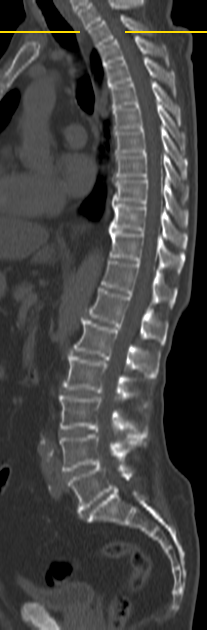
The yellow line on this side view shows where the following axial slice lies.
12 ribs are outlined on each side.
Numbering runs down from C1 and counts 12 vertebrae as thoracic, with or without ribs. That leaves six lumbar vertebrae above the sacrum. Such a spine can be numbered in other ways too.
Level: T2.
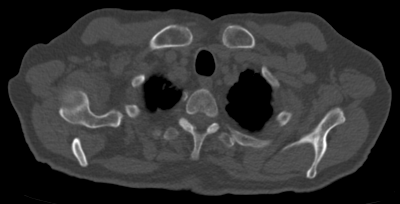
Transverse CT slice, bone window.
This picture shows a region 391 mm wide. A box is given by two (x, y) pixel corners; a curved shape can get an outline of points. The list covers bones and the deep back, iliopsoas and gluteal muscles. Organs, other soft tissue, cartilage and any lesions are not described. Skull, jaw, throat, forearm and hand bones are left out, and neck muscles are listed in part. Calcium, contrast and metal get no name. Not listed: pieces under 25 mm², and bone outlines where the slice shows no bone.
The T2 vertebra is at (186, 88)-(217, 117) and outline (180, 119) (191, 124) (200, 135) (208, 128) (214, 130) (202, 140) (196, 158) (192, 157) (195, 146) (193, 136) (180, 125). Part of T3 at (219, 133)-(232, 146) and (164, 127)-(177, 138) and (209, 122)-(218, 129). Left 1st rib: (262, 67)-(278, 87). Left 2nd rib: (276, 111)-(291, 126). Left 3rd rib: (228, 127)-(269, 146). Right 1st rib at (132, 74)-(145, 86). Right 2nd rib at (125, 105)-(138, 117). Left clavicle at (222, 25)-(254, 48). The right clavicle is at (150, 24)-(192, 49). The right humerus is at (63, 89)-(86, 97). Left scapula at outline (336, 108) (342, 111) (345, 119) (328, 132) (326, 149) (316, 166) (316, 173) (307, 177) (306, 172) (314, 157) (313, 149) (307, 144) (289, 146) (311, 132) (329, 111). The right scapula is at (59, 94)-(122, 129) and (71, 136)-(87, 166). Left deep back muscles: (204, 138)-(229, 158). Right deep back muscles: (164, 135)-(191, 155).